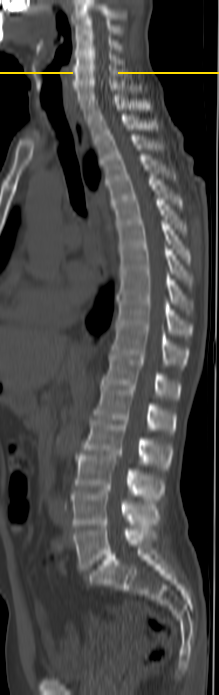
Sagittal CT along the spine; the yellow line, broken over the vertebra, marks the level of the next picture.
The line crosses the C6 vertebral body.
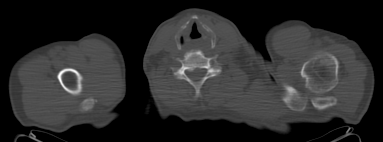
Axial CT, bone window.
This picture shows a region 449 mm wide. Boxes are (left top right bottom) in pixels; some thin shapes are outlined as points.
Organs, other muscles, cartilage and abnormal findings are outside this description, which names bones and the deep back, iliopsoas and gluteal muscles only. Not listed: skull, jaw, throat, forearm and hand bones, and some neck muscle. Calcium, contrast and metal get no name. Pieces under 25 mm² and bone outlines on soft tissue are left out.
[{"structure": "C6", "location": "outline 193,53 206,58 217,55 215,60 220,67 218,74 208,77 201,84 198,96 195,96 195,88 187,80 177,78 171,68 180,68 182,64 176,59 185,59"}, {"structure": "left clavicle", "location": "(284 86 306 109)"}, {"structure": "left humerus", "location": "(301 53 338 93)"}, {"structure": "right humerus", "location": "(57 67 81 94)"}, {"structure": "left scapula", "location": "(309 93 335 108)"}, {"structure": "right scapula", "location": "(82 98 93 109)"}, {"structure": "left paraspinal muscles (part)", "location": "(206 84 222 100)"}, {"structure": "right paraspinal muscles (part)", "location": "(176 90 183 97)"}]